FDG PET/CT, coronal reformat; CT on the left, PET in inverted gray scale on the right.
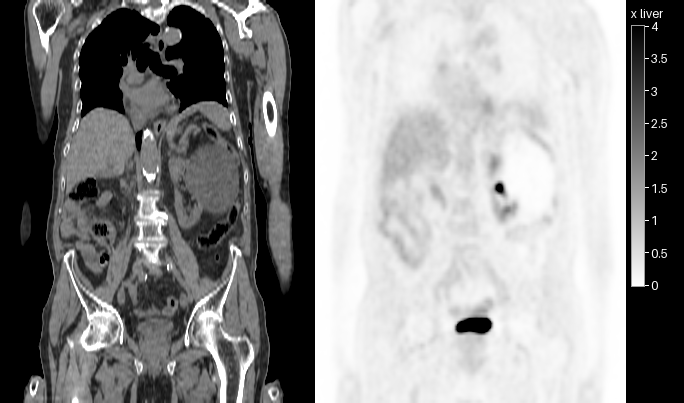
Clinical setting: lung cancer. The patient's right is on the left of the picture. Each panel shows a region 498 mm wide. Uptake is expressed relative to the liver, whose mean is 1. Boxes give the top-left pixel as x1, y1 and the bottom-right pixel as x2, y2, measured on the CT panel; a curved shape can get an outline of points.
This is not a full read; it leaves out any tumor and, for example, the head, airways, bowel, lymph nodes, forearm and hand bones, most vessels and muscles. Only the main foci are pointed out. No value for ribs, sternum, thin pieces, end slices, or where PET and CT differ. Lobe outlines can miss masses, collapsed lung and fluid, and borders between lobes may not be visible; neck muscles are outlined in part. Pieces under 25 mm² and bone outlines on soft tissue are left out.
The plane lies in the middle of the trunk.
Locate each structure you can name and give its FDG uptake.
[{"structure": "left adrenal gland", "location": "x1=168 y1=150 x2=170 y2=155"}, {"structure": "right adrenal gland", "location": "x1=129 y1=159 x2=132 y2=168"}, {"structure": "urinary bladder", "location": "x1=138 y1=319 x2=172 y2=333", "uptake": "peak above 4 times the liver's mean, the top of the scale"}, {"structure": "left kidney", "location": "x1=168 y1=156 x2=203 y2=227", "uptake": "mean uptake 1.1 times the liver's"}, {"structure": "liver", "location": "x1=67 y1=109 x2=134 y2=193", "uptake": "mean uptake on this slice 1.0 times the whole liver's mean"}, {"structure": "left lower lobe", "location": "x1=180 y1=78 x2=227 y2=111 and x1=168 y1=84 x2=178 y2=96 and x1=167 y1=56 x2=174 y2=58 and x1=179 y1=47 x2=183 y2=55", "uptake": "mean uptake 0.3 times the liver's"}, {"structure": "right lower lobe", "location": "x1=135 y1=131 x2=140 y2=146 and x1=118 y1=109 x2=123 y2=111"}, {"structure": "right middle lobe", "location": "x1=81 y1=84 x2=123 y2=115", "uptake": "mean uptake 0.3 times the liver's"}, {"structure": "left upper lobe", "location": "x1=165 y1=6 x2=224 y2=96", "uptake": "mean uptake 0.2 times the liver's"}, {"structure": "right upper lobe", "location": "x1=80 y1=9 x2=158 y2=93 and x1=144 y1=44 x2=148 y2=46", "uptake": "mean uptake 0.2 times the liver's"}, {"structure": "pancreas", "location": "x1=176 y1=137 x2=188 y2=155", "uptake": "mean uptake 0.6 times the liver's"}, {"structure": "spleen", "location": "x1=184 y1=103 x2=230 y2=130 and x1=167 y1=119 x2=179 y2=140", "uptake": "mean uptake 0.8 times the liver's"}, {"structure": "left atrium", "location": "x1=132 y1=81 x2=167 y2=111", "uptake": "mean uptake 0.7 times the liver's"}, {"structure": "right atrium", "location": "x1=128 y1=106 x2=143 y2=121"}, {"structure": "aorta", "location": "x1=140 y1=131 x2=159 y2=177 and x1=164 y1=28 x2=180 y2=46", "uptake": "mean uptake 0.8 times the liver's"}, {"structure": "left iliac artery", "location": "outline 166,256 169,256 179,272 180,277 183,278 184,283 188,287 189,293 191,294 191,302 187,299 187,291 183,284 180,283 171,271 168,271"}, {"structure": "right iliac artery", "location": "x1=138 y1=272 x2=146 y2=280 and x1=121 y1=281 x2=130 y2=286"}, {"structure": "left iliac vein", "location": "x1=149 y1=266 x2=161 y2=277 and x1=180 y1=294 x2=187 y2=308"}, {"structure": "right iliac vein", "location": "x1=132 y1=259 x2=140 y2=274 and x1=117 y1=287 x2=124 y2=305"}, {"structure": "inferior vena cava", "location": "x1=132 y1=116 x2=145 y2=130"}, {"structure": "pulmonary artery", "location": "x1=127 y1=69 x2=142 y2=83 and x1=169 y1=62 x2=183 y2=68", "uptake": "mean uptake 0.6 times the liver's"}, {"structure": "left gluteus medius", "location": "x1=237 y1=259 x2=255 y2=330", "uptake": "mean uptake 0.3 times the liver's"}, {"structure": "right gluteus medius", "location": "x1=49 y1=269 x2=67 y2=333", "uptake": "mean uptake 0.3 times the liver's"}, {"structure": "left gluteus minimus", "location": "x1=225 y1=281 x2=238 y2=333", "uptake": "mean uptake 0.4 times the liver's"}, {"structure": "right gluteus minimus", "location": "x1=65 y1=278 x2=79 y2=330", "uptake": "mean uptake 0.4 times the liver's"}, {"structure": "left iliopsoas", "location": "outline 171,219 182,240 191,250 197,274 201,281 202,278 219,278 227,262 230,262 230,274 224,283 217,286 216,290 211,290 202,299 195,299 178,268 171,243", "uptake": "mean uptake 0.3 times the liver's"}, {"structure": "right iliopsoas", "location": "outline 124,237 127,241 129,255 123,277 120,278 118,286 115,287 110,302 102,302 98,296 89,293 86,287 82,286 78,280 76,269 93,287 101,287 105,283 108,274 110,256 118,246 119,241 124,240 and x1=83 y1=356 x2=92 y2=374", "uptake": "mean uptake 0.3 times the liver's"}, {"structure": "left ilium and acetabulum", "location": "outline 231,244 240,250 240,255 238,256 235,274 221,306 221,321 210,321 208,318 207,321 195,324 191,331 188,346 185,346 184,337 193,309 203,297 207,297 212,291 216,291 217,287 224,284 230,277 233,268", "uptake": "mean uptake 0.3 times the liver's"}, {"structure": "left inferior pubic (ischiopubic) ramus", "location": "x1=167 y1=359 x2=175 y2=374"}, {"structure": "right ilium and acetabulum", "location": "outline 69,250 73,250 72,268 75,277 84,287 84,290 88,291 89,294 93,294 102,303 112,306 118,312 123,328 121,343 119,334 116,333 116,328 112,327 111,324 107,324 106,321 89,321 87,318 86,309 80,302 80,297 75,290 70,272 64,261 64,256", "uptake": "mean uptake 0.3 times the liver's"}, {"structure": "right inferior pubic (ischiopubic) ramus", "location": "x1=135 y1=359 x2=142 y2=374"}, {"structure": "left femur", "location": "x1=192 y1=319 x2=253 y2=402", "uptake": "mean uptake 0.2 times the liver's"}, {"structure": "right femur", "location": "x1=78 y1=316 x2=118 y2=352 and x1=72 y1=394 x2=78 y2=402 and x1=69 y1=341 x2=74 y2=349", "uptake": "mean uptake 0.3 times the liver's"}, {"structure": "left humerus", "location": "x1=263 y1=91 x2=276 y2=136", "uptake": "mean uptake 0.2 times the liver's"}, {"structure": "right humerus", "location": "x1=33 y1=0 x2=63 y2=52", "uptake": "mean uptake 0.1 times the liver's"}, {"structure": "left scapula", "location": "outline 216,0 222,0 224,5 232,9 233,12 242,12 243,9 247,8 250,0 257,0 258,3 264,6 260,11 252,11 251,15 246,16 245,24 247,28 250,28 251,36 240,36 239,25 235,16", "uptake": "mean uptake 0.3 times the liver's"}, {"structure": "right scapula", "location": "x1=71 y1=0 x2=81 y2=5"}, {"structure": "vertebrae (parts of five levels)", "location": "x1=131 y1=0 x2=147 y2=2 and x1=148 y1=0 x2=167 y2=21 and x1=146 y1=9 x2=149 y2=11 and x1=138 y1=197 x2=160 y2=218 and x1=137 y1=222 x2=164 y2=240 and x1=136 y1=244 x2=161 y2=261", "uptake": "mean uptake 0.6 times the liver's"}, {"structure": "right ribs", "location": "x1=121 y1=0 x2=126 y2=5 and x1=142 y1=9 x2=143 y2=15 and x1=92 y1=19 x2=99 y2=27 and x1=79 y1=37 x2=83 y2=46 and x1=74 y1=53 x2=78 y2=58 and x1=74 y1=66 x2=78 y2=71 and x1=75 y1=81 x2=80 y2=90 and x1=77 y1=100 x2=81 y2=111 and x1=72 y1=119 x2=77 y2=130 and x1=64 y1=144 x2=69 y2=155 and x1=61 y1=178 x2=63 y2=190"}, {"structure": "left ribs", "location": "outline 173,0 186,0 187,3 196,3 197,6 201,6 201,8 203,9 204,12 204,15 203,11 198,11 197,8 192,8 191,5 173,5 172,8 165,8 165,6 169,6 170,3 173,2 and x1=217 y1=25 x2=221 y2=33 and x1=222 y1=41 x2=227 y2=49 and x1=224 y1=56 x2=227 y2=61 and x1=225 y1=72 x2=228 y2=80 and x1=226 y1=91 x2=231 y2=102 and x1=231 y1=112 x2=235 y2=124 and x1=238 y1=137 x2=241 y2=149 and x1=244 y1=172 x2=247 y2=180"}]
On PET there is increased uptake at x1=179 y1=181 x2=189 y2=193 and x1=190 y1=209 x2=193 y2=211, in or next to the left kidney (brightest of these: peak above 4 times the liver's mean, the top of the scale).